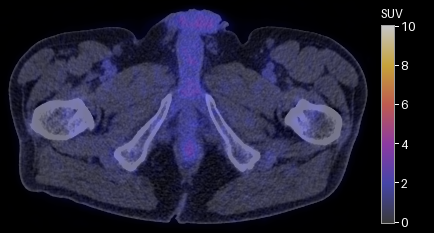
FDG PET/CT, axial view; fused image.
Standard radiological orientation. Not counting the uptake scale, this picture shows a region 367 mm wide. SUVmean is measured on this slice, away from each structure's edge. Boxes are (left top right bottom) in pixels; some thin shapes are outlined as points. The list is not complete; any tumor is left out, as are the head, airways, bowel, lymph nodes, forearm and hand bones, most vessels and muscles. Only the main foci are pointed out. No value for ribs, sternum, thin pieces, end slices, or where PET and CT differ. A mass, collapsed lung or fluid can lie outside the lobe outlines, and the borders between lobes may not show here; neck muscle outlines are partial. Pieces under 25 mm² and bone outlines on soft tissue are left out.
Pelvic level.
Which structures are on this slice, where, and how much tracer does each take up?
Left gluteus maximus, (213 153 332 212), mean SUV 0.5. Right gluteus maximus (36 147 153 206): mean SUV 0.5. The left iliopsoas muscle is at (282 89 302 103). The right iliopsoas muscle is at (77 87 92 102). Left ischiopubic ramus and ischium outline 206,94 213,98 220,116 233,133 259,152 253,168 238,170 230,160 207,110: mean SUV 1.1. The right ischiopubic ramus and ischium are at outline 168,94 170,105 148,144 145,156 134,170 126,170 115,159 115,149 124,146 137,134 157,113 161,100, mean SUV 1.1. Left femur, (285 99 342 145), mean SUV 0.9. The right femur is at (30 98 92 140), mean SUV 0.8.